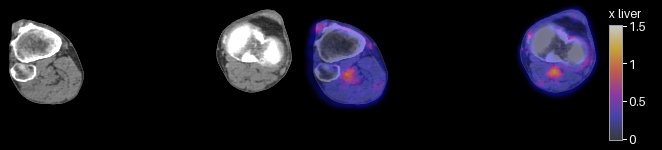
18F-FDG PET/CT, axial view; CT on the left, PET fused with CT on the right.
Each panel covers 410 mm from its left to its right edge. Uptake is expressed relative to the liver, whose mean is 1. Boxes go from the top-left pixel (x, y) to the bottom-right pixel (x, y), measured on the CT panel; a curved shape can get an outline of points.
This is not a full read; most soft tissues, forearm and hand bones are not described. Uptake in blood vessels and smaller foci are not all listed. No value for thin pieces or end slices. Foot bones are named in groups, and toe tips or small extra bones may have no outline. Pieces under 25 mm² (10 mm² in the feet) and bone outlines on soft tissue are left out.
Knee region.
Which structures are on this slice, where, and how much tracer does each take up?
| Structure | Location | Uptake |
|---|---|---|
| right fibula | (11, 63) to (36, 81) | mean uptake 0.2 times the liver's |
| left tibia | (224, 23) to (283, 66) | mean uptake 0.1 times the liver's |
| right tibia | (11, 23) to (61, 63) | mean uptake 0.1 times the liver's |